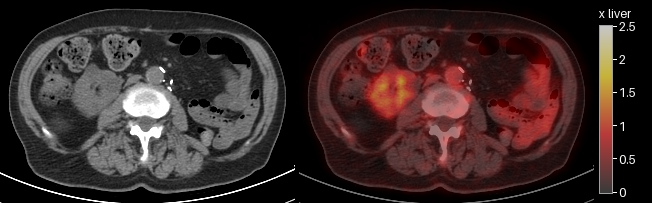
18F-FDG PET/CT, axial slice; CT on the left, PET fused with CT on the right.
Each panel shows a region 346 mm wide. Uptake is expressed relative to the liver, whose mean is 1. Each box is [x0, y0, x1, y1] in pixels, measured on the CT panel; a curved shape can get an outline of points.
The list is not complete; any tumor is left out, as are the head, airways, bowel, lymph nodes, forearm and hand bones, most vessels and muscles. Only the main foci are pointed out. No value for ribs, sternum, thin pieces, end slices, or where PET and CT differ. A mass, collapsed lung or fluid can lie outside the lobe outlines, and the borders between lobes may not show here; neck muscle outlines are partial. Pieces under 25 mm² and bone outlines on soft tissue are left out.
Abdominal level.
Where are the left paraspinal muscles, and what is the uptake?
At [151, 138, 199, 177]; about 0.3 x liver.
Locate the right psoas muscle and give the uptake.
At [99, 97, 121, 124]; about 0.4 x liver.
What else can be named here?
Right rib: [43, 129, 50, 136]
Left psoas muscle: [172, 101, 186, 129]; about 0.3 x liver
Right paraspinal muscles: [89, 136, 139, 173]; about 0.3 x liver
Aorta: [145, 67, 164, 82]; about 0.8 x liver
Right kidney: [72, 69, 118, 116]; about 1.1 x liver
Vertebra: [126, 90, 168, 117] and outline 135,126 143,132 147,132 152,128 159,130 157,137 152,135 148,138 147,151 143,159 144,151 140,138 130,132
IVC: [128, 74, 139, 82]